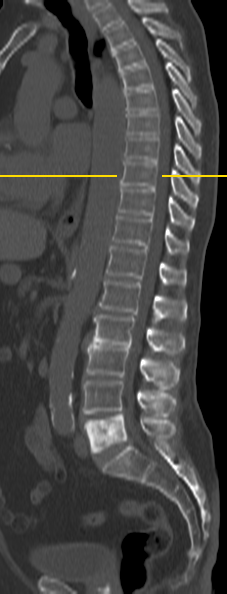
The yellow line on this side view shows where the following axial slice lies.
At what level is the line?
The line crosses the T9 vertebral body.
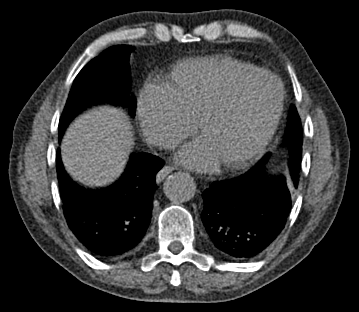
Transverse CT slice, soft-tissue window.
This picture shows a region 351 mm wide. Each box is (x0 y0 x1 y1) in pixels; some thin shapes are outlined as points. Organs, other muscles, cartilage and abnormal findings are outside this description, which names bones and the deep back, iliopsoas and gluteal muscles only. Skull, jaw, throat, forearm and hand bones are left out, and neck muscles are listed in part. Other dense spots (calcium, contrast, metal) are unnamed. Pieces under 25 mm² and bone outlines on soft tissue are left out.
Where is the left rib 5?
At (289 66 300 102).
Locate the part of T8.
At (172 270 178 285).
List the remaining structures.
Right rib 5: (65 50 90 83)
Left rib 9: (216 261 264 271)
Right rib 6: (51 109 58 132)
T9: (142 206 209 271)
Left paraspinal muscles: (181 266 229 289)
Sternum: (179 34 198 41)
Left rib 8: (290 195 301 226)
Right rib 9: (76 248 111 268)
Right rib 7: (48 142 54 165)
Left rib 6: (305 116 312 137)
Left rib 7: (302 151 309 175)
Right rib 8: (51 181 60 209)
Right paraspinal muscles: (119 266 169 286)